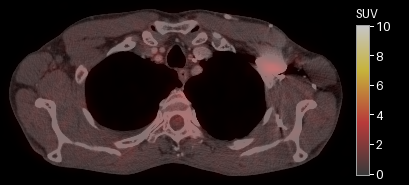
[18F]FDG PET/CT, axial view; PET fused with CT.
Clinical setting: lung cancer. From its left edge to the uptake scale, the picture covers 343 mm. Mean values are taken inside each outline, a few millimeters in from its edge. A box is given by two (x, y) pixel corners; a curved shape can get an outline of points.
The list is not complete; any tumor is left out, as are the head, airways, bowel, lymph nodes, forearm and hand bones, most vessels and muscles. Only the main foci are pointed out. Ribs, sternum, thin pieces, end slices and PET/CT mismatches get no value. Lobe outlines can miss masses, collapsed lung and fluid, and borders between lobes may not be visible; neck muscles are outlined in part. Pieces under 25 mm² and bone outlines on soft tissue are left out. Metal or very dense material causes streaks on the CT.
The slice passes through the chest.
Outlined structures:
Left upper lobe: (184, 51)-(264, 139); SUVmean 0.2
Right upper lobe: (85, 52)-(180, 130); SUVmean 0.1
Left deep back muscles: (182, 139)-(207, 156); SUVmean 0.6
Right deep back muscles: (145, 137)-(173, 156); SUVmean 0.5
Left clavicle: (193, 31)-(207, 44)
Right clavicle: (142, 30)-(156, 45)
Left scapula: outline (301, 100) (313, 100) (316, 104) (301, 120) (299, 143) (306, 153) (304, 159) (296, 161) (293, 158) (296, 146) (291, 140) (277, 143) (272, 150) (266, 148) (246, 154) (281, 139) (283, 132) (276, 119) (279, 118) (289, 130) (295, 121) (296, 105); SUVmean 0.8
Right scapula: outline (39, 98) (54, 102) (57, 123) (68, 138) (73, 137) (89, 146) (108, 147) (117, 153) (65, 143) (60, 149) (61, 159) (52, 160) (48, 154) (58, 142) (49, 113) (35, 104)
Sternum: (153, 20)-(198, 33)
Vertebrae (parts of two levels): (162, 91)-(187, 105) and (148, 106)-(200, 142)
Right ribs: (108, 36)-(137, 53) and (76, 65)-(86, 82) and (82, 108)-(95, 127) and outline (159, 111) (162, 115) (160, 123) (137, 144) (129, 147) (116, 147) (113, 144) (142, 133) (155, 120)
Left ribs: (211, 31)-(233, 50) and (261, 66)-(272, 87) and (265, 108)-(272, 122) and (192, 112)-(199, 127) and (231, 139)-(253, 148)